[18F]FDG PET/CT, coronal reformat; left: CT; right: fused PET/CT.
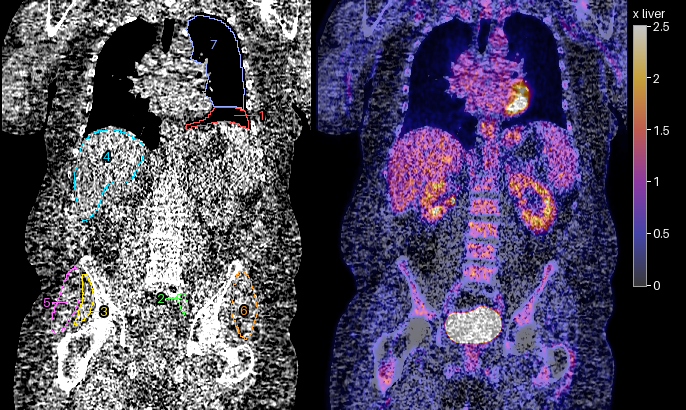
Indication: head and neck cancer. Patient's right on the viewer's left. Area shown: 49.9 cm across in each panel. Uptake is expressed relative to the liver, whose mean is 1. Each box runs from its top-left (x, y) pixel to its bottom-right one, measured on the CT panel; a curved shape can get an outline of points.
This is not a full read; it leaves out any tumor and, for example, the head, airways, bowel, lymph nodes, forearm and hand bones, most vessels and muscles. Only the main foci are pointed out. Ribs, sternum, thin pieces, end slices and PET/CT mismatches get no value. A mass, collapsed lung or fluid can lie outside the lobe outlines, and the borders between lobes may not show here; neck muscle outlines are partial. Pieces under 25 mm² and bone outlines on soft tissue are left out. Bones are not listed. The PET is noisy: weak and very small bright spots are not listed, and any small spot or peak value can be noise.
The plane lies in the middle of the trunk.
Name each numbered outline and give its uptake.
1: left lower lobe, mean uptake 0.2 times the liver's
2: left iliac vein, mean uptake 0.8 times the liver's
3: right gluteus minimus, mean uptake 0.2 times the liver's
4: liver, mean uptake on this slice 1.1 times the whole liver's mean
5: right gluteus medius, mean uptake 0.3 times the liver's
6: left gluteus medius, mean uptake 0.3 times the liver's
7: left upper lobe, mean uptake 0.3 times the liver's
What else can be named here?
Left adrenal gland: (187, 164) to (193, 170)
Right adrenal gland: (138, 164) to (146, 173)
Urinary bladder: (132, 318) to (177, 333); peak above 2.5 times the liver's mean, the top of the scale
Left kidney: (189, 174) to (235, 229); mean uptake 1.5 times the liver's
Right kidney: (103, 182) to (130, 224); mean uptake 1.5 times the liver's
Right lower lobe: outline (143, 101) (146, 101) (146, 112) (159, 122) (156, 129) (157, 145) (153, 150) (131, 132) (119, 129) (116, 126) (95, 129) (83, 138) (87, 124) (130, 113) (139, 107); mean uptake 0.3 times the liver's
Right middle lobe: (87, 88) to (142, 123); mean uptake 0.2 times the liver's
Right upper lobe: (93, 20) to (154, 99); mean uptake 0.2 times the liver's
Pancreas: (202, 164) to (218, 176); mean uptake 0.8 times the liver's
Spleen: (217, 124) to (256, 194); mean uptake 0.9 times the liver's
Stomach: (185, 132) to (207, 153); mean uptake 1.0 times the liver's
Myocardium: (190, 98) to (209, 115); above 2.5 times the liver's mean, the top of the scale
Left atrium: (152, 83) to (193, 115); mean uptake 1.0 times the liver's
Aorta: (165, 138) to (181, 170) and (171, 40) to (191, 53); mean uptake 0.9 times the liver's
Right iliac artery: (127, 293) to (134, 302)
Right iliac vein: (129, 300) to (136, 314) and (135, 280) to (143, 293); mean uptake 0.6 times the liver's
Pulmonary artery: (140, 70) to (164, 85) and (174, 60) to (192, 72); mean uptake 1.0 times the liver's
Left gluteus minimus: (219, 291) to (235, 339); mean uptake 0.3 times the liver's
Left psoas: (183, 199) to (203, 268); mean uptake 0.2 times the liver's
Left iliopsoas: (191, 268) to (227, 308); mean uptake 0.2 times the liver's
Right iliopsoas: outline (146, 196) (149, 196) (153, 208) (150, 217) (145, 260) (132, 281) (124, 304) (117, 306) (113, 304) (101, 281) (96, 276) (94, 264) (100, 266) (108, 277) (116, 277) (120, 273) (120, 252) (126, 225) (137, 206); mean uptake 0.2 times the liver's
Increased uptake in or close to the urinary bladder lies at (129, 307) to (184, 342); peak above 2.5 times the liver's mean, the top of the scale. Increased uptake in or close to the left kidney lies at (219, 183) to (220, 188), (228, 208) to (234, 216) and (229, 198) to (232, 204); brightest of these: peak above 2.5 times the liver's mean, the top of the scale. Increased uptake in or close to the right kidney lies at (115, 206) to (124, 214), (116, 182) to (126, 186) and (135, 198) to (138, 203); highest among them: peak above 2.5 times the liver's mean, the top of the scale. The bladder's area of uptake on PET is larger than its outline on the CT.